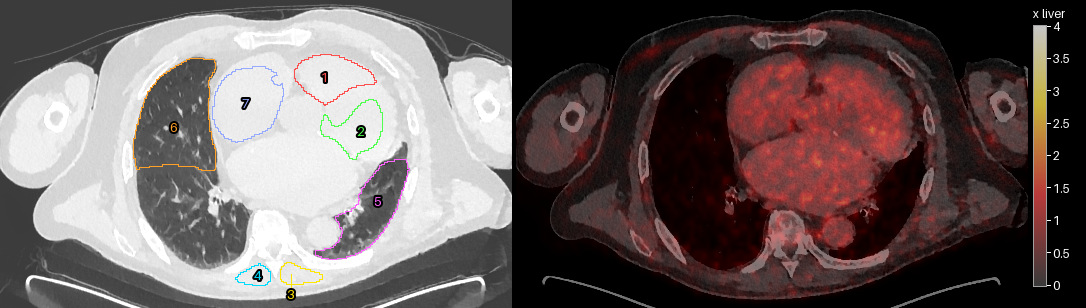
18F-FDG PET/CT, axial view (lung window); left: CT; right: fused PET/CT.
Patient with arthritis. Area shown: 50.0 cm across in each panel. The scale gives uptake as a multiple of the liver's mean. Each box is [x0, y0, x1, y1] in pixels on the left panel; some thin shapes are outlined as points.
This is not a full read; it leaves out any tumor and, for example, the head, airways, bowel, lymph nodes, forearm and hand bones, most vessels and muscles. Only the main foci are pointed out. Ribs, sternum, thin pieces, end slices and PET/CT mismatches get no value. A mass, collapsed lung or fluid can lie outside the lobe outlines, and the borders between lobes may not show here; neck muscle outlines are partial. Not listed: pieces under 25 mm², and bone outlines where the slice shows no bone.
The slice passes through the chest.
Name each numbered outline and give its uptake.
1: right ventricle, mean uptake 0.8 times the liver's
2: left ventricle, mean uptake 1.2 times the liver's
3: left deep back muscles, mean uptake 0.3 times the liver's
4: right deep back muscles, mean uptake 0.3 times the liver's
5: left lower lobe, mean uptake 0.2 times the liver's
6: right middle lobe, mean uptake 0.2 times the liver's
7: right atrium, mean uptake 0.9 times the liver's
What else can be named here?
Right lower lobe: [136, 165, 251, 269]; mean uptake 0.2 times the liver's
Left upper lobe: [388, 142, 407, 160]
Myocardium: outline 365,85 377,85 390,95 396,111 396,134 384,159 374,164 358,165 358,154 373,148 383,131 380,105 376,99 365,99 337,125 332,124 324,113 324,106 349,89; mean uptake 0.8 times the liver's
Left atrium: [234, 135, 351, 205]; mean uptake 0.9 times the liver's
Aorta: [281, 98, 315, 129] and [307, 217, 338, 247]; mean uptake 0.9 times the liver's
Left humerus: [476, 90, 499, 121]; mean uptake 0.3 times the liver's
Right humerus: [44, 101, 68, 132]; mean uptake 0.3 times the liver's
Right scapula: [115, 233, 134, 255]
Sternum: [251, 30, 294, 48]
Vertebrae (parts of two levels): [254, 211, 291, 256] and [268, 260, 282, 276]
Right ribs: outline 169,60 171,64 157,77 150,88 138,98 140,89 149,78 149,75 158,66 and [123, 140, 131, 181] and outline 140,219 150,226 170,262 164,261 144,238 138,222 and outline 250,239 254,240 257,250 246,267 231,275 221,275 222,270 234,265 249,249
Left ribs: [371, 51, 397, 76] and [408, 105, 417, 133] and [405, 168, 417, 201] and outline 295,237 305,251 319,259 344,260 369,249 373,251 370,258 360,264 321,269 307,266 292,249 290,242